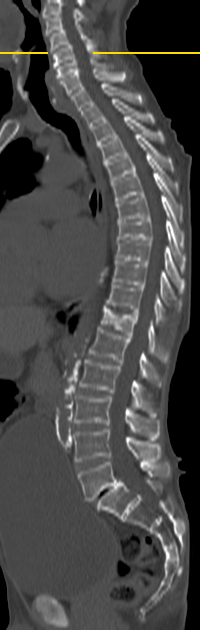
The yellow line on this side view shows where the following axial slice lies.
The line crosses the C5 vertebral body.
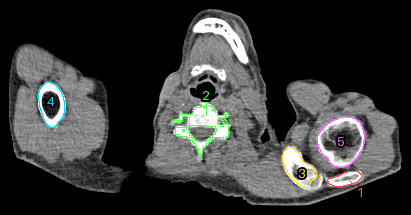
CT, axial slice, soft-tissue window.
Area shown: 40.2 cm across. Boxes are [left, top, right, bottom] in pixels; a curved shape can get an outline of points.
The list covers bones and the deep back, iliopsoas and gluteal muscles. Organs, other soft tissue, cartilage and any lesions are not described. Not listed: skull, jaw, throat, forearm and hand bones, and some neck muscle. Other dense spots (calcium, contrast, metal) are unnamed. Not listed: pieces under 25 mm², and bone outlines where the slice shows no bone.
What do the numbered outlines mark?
1: left scapula
2: C5
3: left clavicle
4: right humerus
5: left humerus